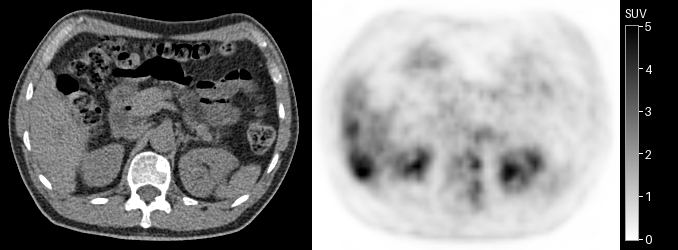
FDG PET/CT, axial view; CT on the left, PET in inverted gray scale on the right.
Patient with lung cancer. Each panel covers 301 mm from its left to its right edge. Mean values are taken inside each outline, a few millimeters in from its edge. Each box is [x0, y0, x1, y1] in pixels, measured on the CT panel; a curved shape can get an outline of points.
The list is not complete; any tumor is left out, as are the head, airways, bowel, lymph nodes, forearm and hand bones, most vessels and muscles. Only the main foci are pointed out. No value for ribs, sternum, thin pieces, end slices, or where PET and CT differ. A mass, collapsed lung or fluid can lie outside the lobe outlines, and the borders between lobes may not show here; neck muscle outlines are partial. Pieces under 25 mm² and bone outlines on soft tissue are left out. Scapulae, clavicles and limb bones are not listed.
Abdominal level.
[{"structure": "left adrenal gland", "location": "[180, 133, 196, 143]"}, {"structure": "left kidney", "location": "[179, 147, 238, 195]", "uptake": "SUVmean 3.1"}, {"structure": "right kidney", "location": "[80, 144, 124, 186]", "uptake": "SUVmean 3.1"}, {"structure": "liver", "location": "[31, 70, 88, 192]", "uptake": "SUVmean 2.1"}, {"structure": "pancreas", "location": "[129, 87, 170, 117] and [188, 116, 212, 140]", "uptake": "SUVmean 1.3"}, {"structure": "spleen", "location": "[216, 164, 259, 198]", "uptake": "SUVmean 1.4"}, {"structure": "aorta", "location": "[149, 125, 173, 151]", "uptake": "SUVmean 2.1"}, {"structure": "inferior vena cava", "location": "[123, 124, 144, 138]", "uptake": "SUVmean 1.5"}, {"structure": "portal and splenic vein", "location": "[154, 101, 172, 111]"}, {"structure": "left deep back muscles", "location": "[154, 204, 222, 229]", "uptake": "SUVmean 0.7"}, {"structure": "right deep back muscles", "location": "[65, 201, 139, 225]", "uptake": "SUVmean 0.6"}, {"structure": "vertebrae (parts of two levels)", "location": "[124, 152, 169, 212] and [132, 201, 162, 226]", "uptake": "SUVmean 2.1"}, {"structure": "right ribs", "location": "[26, 82, 31, 98] and [23, 132, 28, 148] and [40, 175, 50, 188] and [91, 198, 105, 203]"}, {"structure": "left ribs", "location": "[279, 104, 284, 117] and [268, 155, 278, 171] and [233, 195, 247, 206] and [183, 198, 196, 205]"}]
On PET there is increased uptake at [192, 164, 205, 179], in or next to the left kidney (peak SUV 4.9 in this picture). Increased uptake in or close to the right kidney lies at [96, 159, 110, 170]; peak above SUV 5, the top of the scale.
There is also increased uptake at [43, 159, 58, 177] (peak above SUV 5, the top of the scale).